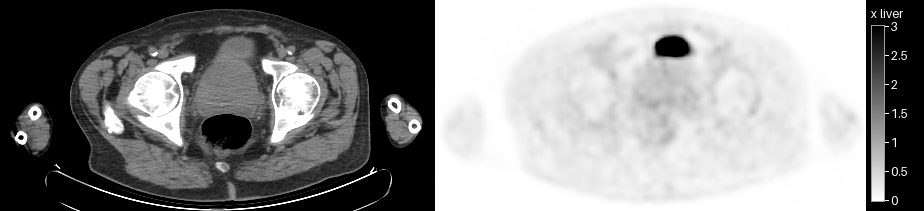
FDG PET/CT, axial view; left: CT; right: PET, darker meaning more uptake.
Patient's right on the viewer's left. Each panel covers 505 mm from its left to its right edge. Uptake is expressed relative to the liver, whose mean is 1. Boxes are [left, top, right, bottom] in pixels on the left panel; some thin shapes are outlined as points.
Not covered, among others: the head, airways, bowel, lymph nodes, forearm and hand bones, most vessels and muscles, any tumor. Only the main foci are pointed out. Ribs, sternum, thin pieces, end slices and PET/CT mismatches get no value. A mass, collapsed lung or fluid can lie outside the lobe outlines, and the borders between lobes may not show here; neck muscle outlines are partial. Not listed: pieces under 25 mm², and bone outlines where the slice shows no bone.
Pelvis.
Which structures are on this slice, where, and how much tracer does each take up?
| Structure | Location | Uptake |
|---|---|---|
| urinary bladder | [197, 37, 256, 100] | peak above 3 times the liver's mean, the top of the scale |
| left femoral artery | [287, 46, 294, 54] | - |
| right external iliac or femoral artery | [148, 47, 156, 55] | - |
| left external iliac or femoral vein | [277, 48, 286, 57] | - |
| right external iliac or femoral vein | [157, 49, 168, 58] | - |
| left gluteus maximus | [239, 124, 352, 180] | mean uptake 0.2 times the liver's |
| right gluteus maximus | [108, 136, 207, 187] | mean uptake 0.2 times the liver's |
| left gluteus medius | [332, 80, 354, 127] | mean uptake 0.2 times the liver's |
| right gluteus medius | [81, 80, 105, 123] | mean uptake 0.3 times the liver's |
| left gluteus minimus | [323, 74, 339, 119] | - |
| right gluteus minimus | [106, 85, 110, 92] | - |
| left iliopsoas | [298, 48, 323, 67] | mean uptake 0.3 times the liver's |
| right iliopsoas | [123, 52, 144, 68] | mean uptake 0.3 times the liver's |
| left hip bone around the acetabulum | outline 264,60 287,62 295,66 293,74 280,85 282,105 299,115 311,115 304,124 289,130 276,142 271,141 275,125 273,77 264,69 | mean uptake 0.4 times the liver's |
| right hip bone around the acetabulum | outline 185,58 193,58 193,67 180,79 182,101 178,114 178,134 181,144 178,145 164,134 145,125 142,119 161,113 174,98 171,81 157,67 165,62 | mean uptake 0.5 times the liver's |
| coccyx or lowest sacrum | [216, 163, 224, 170] | - |
| left femur | [277, 72, 320, 117] | mean uptake 0.2 times the liver's |
| right femur | [126, 71, 178, 116] and [105, 107, 121, 132] | mean uptake 0.3 times the liver's |
On PET there is increased uptake at [220, 36, 254, 56], in or next to the urinary bladder (peak above 3 times the liver's mean, the top of the scale).